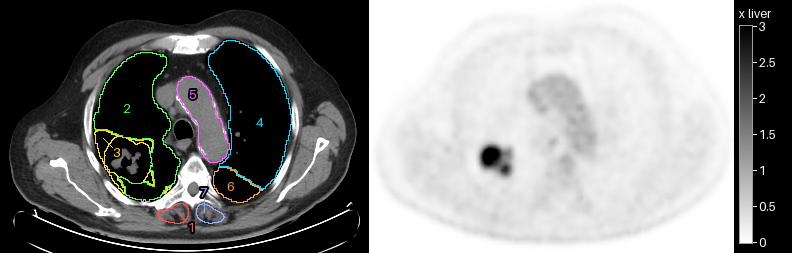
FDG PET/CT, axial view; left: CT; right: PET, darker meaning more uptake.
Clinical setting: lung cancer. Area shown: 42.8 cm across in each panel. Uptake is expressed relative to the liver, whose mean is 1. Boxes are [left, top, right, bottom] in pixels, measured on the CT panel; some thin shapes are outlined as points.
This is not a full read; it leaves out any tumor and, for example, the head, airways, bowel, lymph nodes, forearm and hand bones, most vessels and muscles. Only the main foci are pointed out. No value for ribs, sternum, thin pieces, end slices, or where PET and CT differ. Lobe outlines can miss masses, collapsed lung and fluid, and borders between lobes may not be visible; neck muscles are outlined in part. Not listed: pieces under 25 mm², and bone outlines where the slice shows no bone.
The slice passes through the chest.
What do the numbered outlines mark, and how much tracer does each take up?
1: right deep back muscles, mean uptake 0.3 times the liver's
2: right upper lobe, mean uptake 0.2 times the liver's
3: right lower lobe
4: left upper lobe, mean uptake 0.2 times the liver's
5: aorta, mean uptake 0.8 times the liver's
6: left lower lobe, mean uptake 0.3 times the liver's
7: left deep back muscles, mean uptake 0.3 times the liver's
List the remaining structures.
Left scapula: outline 319,138 325,139 327,141 327,144 316,154 311,166 305,174 278,200 282,191 289,184 298,180 312,162 316,142
Right scapula: outline 59,158 65,161 69,179 72,182 96,203 105,208 115,209 119,214 97,214 98,207 68,180 65,169 51,165 52,160
Sternum: [174, 35, 203, 54]
Vertebrae (parts of two levels): [182, 157, 207, 180] and outline 184,178 203,181 204,190 216,200 218,206 204,200 193,204 179,200 169,207 162,207 169,197 182,188; mean uptake 0.7 times the liver's
Right ribs: [84, 95, 94, 142] and [88, 152, 99, 172] and [139, 181, 179, 207] and [106, 182, 136, 204]
Left ribs: [257, 47, 281, 73] and [292, 105, 298, 135] and [272, 157, 290, 190] and [206, 181, 215, 194]
A focus of increased uptake lies in the right lung field, at [111, 145, 141, 175]; peak above 3 times the liver's mean, the top of the scale.